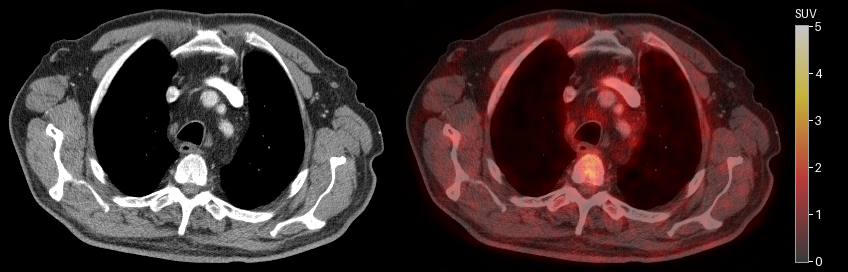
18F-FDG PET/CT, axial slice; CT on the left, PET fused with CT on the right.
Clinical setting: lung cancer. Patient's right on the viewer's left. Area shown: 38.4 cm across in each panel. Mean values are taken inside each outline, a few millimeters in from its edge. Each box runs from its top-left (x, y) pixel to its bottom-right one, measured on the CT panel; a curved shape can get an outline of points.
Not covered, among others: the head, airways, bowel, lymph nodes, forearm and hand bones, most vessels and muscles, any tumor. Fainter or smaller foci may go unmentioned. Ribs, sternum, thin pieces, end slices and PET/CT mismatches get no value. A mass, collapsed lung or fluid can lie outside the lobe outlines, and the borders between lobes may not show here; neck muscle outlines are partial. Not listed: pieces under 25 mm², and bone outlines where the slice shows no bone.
Chest.
| Structure | Location | Uptake |
|---|---|---|
| left upper lobe | (221, 54) to (303, 208) | SUVmean 0.4 |
| right upper lobe | (94, 42) to (177, 194) | SUVmean 0.3 |
| left deep back muscles | (190, 209) to (223, 234) | SUVmean 0.7 |
| right deep back muscles | (148, 205) to (180, 228) | SUVmean 0.7 |
| left scapula | outline (341, 156) (345, 161) (335, 168) (333, 184) (313, 212) (322, 225) (309, 228) (301, 222) (292, 222) (272, 234) (278, 224) (304, 215) (315, 205) (331, 183) (331, 158) | - |
| right scapula | outline (48, 125) (62, 133) (59, 159) (64, 169) (73, 179) (84, 181) (92, 188) (107, 204) (105, 211) (83, 183) (68, 181) (59, 200) (51, 196) (50, 190) (57, 183) (59, 173) (54, 158) (55, 142) (46, 133) | SUVmean 1.1 |
| sternum | (178, 30) to (231, 53) | - |
| vertebrae (parts of two levels) | (174, 155) to (206, 184) and (151, 188) to (180, 210) and (198, 192) to (209, 202) and outline (181, 194) (188, 200) (196, 197) (203, 200) (190, 209) (183, 233) (179, 233) (179, 228) (184, 212) (181, 203) (174, 198) (174, 195) and (207, 205) to (223, 218) | SUVmean 2.0 |
| right ribs | outline (141, 36) (147, 39) (113, 74) (91, 114) (94, 95) (118, 54) and (91, 160) to (104, 182) and outline (170, 183) (169, 190) (149, 205) (122, 205) (114, 201) (116, 197) (144, 197) (165, 188) | - |
| left ribs | (255, 38) to (290, 77) and (290, 169) to (306, 196) and outline (211, 193) (234, 208) (264, 212) (270, 216) (261, 221) (233, 218) (225, 214) (211, 199) | - |